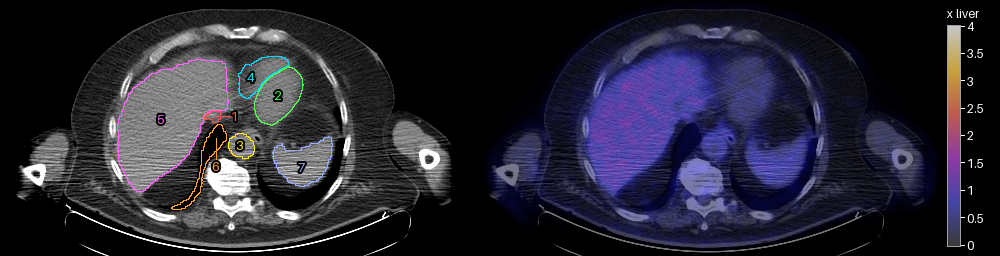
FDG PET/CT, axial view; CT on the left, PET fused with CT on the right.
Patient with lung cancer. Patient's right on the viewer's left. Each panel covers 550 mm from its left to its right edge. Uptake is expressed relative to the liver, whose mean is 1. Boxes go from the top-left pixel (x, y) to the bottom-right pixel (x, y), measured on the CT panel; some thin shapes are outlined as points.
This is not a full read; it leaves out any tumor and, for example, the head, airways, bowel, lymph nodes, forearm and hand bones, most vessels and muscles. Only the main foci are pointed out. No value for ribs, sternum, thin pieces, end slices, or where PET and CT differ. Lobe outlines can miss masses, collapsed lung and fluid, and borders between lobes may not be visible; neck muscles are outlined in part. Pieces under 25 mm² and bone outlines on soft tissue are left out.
Lower chest and upper abdomen.
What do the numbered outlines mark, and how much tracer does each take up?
1: inferior vena cava
2: myocardium
3: aorta, mean uptake 0.7 times the liver's
4: right ventricle
5: liver, mean uptake on this slice 1.0 times the whole liver's mean
6: right lower lobe
7: spleen, mean uptake 0.7 times the liver's
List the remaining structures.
Left lower lobe: outline (340, 140) (343, 142) (336, 176) (317, 200) (305, 206) (285, 209) (275, 205) (261, 190) (258, 173) (264, 185) (280, 197) (296, 198) (318, 188) (329, 177)
Left upper lobe: (336, 108) to (340, 115)
Left deep back muscles: (236, 214) to (276, 227); mean uptake 0.2 times the liver's
Right deep back muscles: (186, 211) to (226, 228); mean uptake 0.3 times the liver's
Left humerus: (419, 148) to (439, 168); mean uptake 0.2 times the liver's
Right humerus: (24, 165) to (45, 184)
Sternum: (228, 28) to (252, 38)
Vertebrae (parts of three levels): (209, 161) to (249, 195) and (214, 199) to (254, 216) and (215, 199) to (222, 202) and (229, 223) to (233, 229)
Right ribs: (121, 76) to (130, 97) and (110, 118) to (114, 137) and (111, 160) to (122, 181) and (144, 209) to (175, 220)
Left ribs: (321, 63) to (336, 87) and (341, 103) to (346, 123) and (343, 137) to (349, 155) and (323, 178) to (341, 200) and (276, 211) to (297, 219)